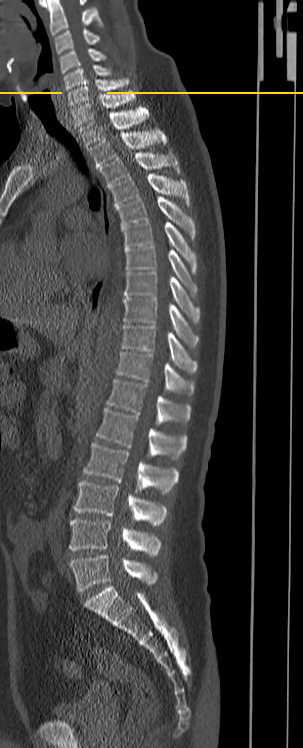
The yellow line on this side view shows where the following axial slice lies.
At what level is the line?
The line crosses the C6 vertebral body.
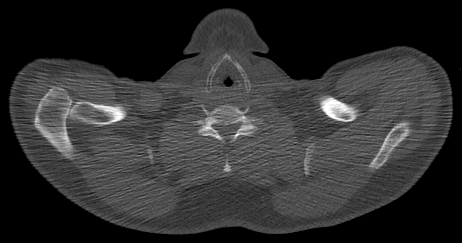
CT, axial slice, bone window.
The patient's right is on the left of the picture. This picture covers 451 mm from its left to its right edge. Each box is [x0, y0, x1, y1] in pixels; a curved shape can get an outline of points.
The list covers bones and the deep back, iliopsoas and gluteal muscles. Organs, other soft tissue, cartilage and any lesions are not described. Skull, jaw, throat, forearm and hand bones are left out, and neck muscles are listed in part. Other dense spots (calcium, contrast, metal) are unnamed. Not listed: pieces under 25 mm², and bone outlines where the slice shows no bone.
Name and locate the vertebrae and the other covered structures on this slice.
Labeled structures:
- C6 vertebra: [197, 106, 259, 138] and [233, 124, 256, 138]
- Part of C7: [223, 163, 230, 171]
- Left clavicle: [318, 95, 364, 121]
- Right clavicle: [70, 100, 129, 125]
- Left humerus: [399, 84, 409, 96]
- Left scapula: outline 392,84 397,84 412,103 411,131 377,168 369,170 385,137 400,119 387,103 389,99 385,93 and [369, 109, 377, 116]
- Right scapula: [34, 87, 77, 160]
- Left deep back muscles (part): [236, 139, 268, 177]
- Right deep back muscles (part): [188, 139, 219, 174]